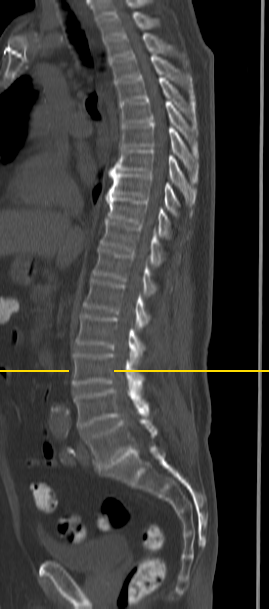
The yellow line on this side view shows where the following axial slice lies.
Level: L3.
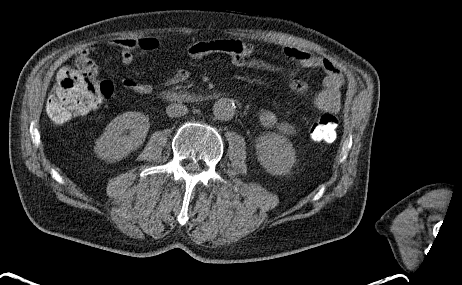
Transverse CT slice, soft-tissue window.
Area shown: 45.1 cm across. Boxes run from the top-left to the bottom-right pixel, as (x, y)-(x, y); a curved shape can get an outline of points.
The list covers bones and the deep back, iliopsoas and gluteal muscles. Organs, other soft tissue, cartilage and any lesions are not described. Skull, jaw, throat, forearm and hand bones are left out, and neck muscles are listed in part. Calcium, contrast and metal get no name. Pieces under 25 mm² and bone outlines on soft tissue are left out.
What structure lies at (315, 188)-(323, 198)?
Left 12th rib.
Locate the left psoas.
At (227, 133)-(244, 175).
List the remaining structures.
Right psoas: (141, 130)-(167, 160)
Left deep back muscles: (193, 187)-(257, 241)
Right deep back muscles: (114, 178)-(180, 235)
Right 12th rib: (53, 170)-(60, 181)
Left 11th rib: (339, 141)-(352, 160)
L3 vertebra: outline (185, 124) (213, 128) (220, 136) (223, 152) (213, 165) (213, 172) (220, 178) (211, 177) (206, 183) (199, 180) (194, 184) (186, 212) (182, 212) (187, 186) (183, 177) (176, 178) (173, 172) (166, 170) (146, 175) (141, 173) (173, 160) (171, 142)
Right 11th rib: (30, 124)-(38, 143)
Part of L2: (178, 210)-(186, 223)